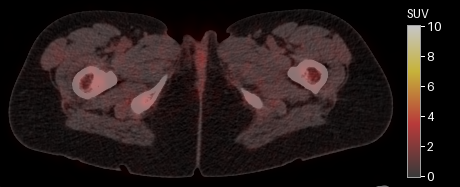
FDG PET/CT, axial slice; fused image.
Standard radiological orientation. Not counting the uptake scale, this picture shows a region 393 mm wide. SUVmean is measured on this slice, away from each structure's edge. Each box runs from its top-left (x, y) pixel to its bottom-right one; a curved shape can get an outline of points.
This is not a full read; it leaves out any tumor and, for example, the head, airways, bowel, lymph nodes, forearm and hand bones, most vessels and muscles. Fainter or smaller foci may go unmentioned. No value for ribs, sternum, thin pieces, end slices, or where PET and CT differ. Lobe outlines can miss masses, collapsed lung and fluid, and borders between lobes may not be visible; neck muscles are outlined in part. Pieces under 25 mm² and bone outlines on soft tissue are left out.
The slice passes through the pelvis.
Left gluteus maximus, (242, 102) to (324, 146), SUVmean about 0.5. The right gluteus maximus is at (68, 109) to (151, 145), SUVmean about 0.5. The left ischium is at (242, 89) to (262, 108). Right inferior pubic (ischiopubic) ramus and ischium, outline (163, 76) (167, 76) (164, 85) (151, 105) (141, 112) (134, 112) (131, 108) (132, 99) (153, 89), SUVmean about 1.5. Left femur, (288, 59) to (327, 93), SUVmean about 1.3. The right femur is at (72, 66) to (116, 99), SUVmean about 1.4.